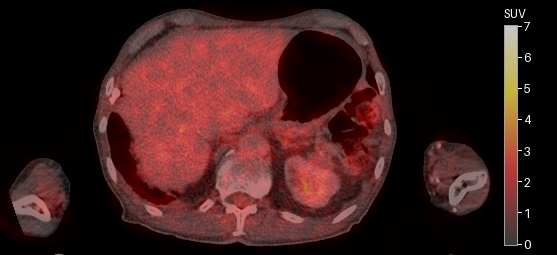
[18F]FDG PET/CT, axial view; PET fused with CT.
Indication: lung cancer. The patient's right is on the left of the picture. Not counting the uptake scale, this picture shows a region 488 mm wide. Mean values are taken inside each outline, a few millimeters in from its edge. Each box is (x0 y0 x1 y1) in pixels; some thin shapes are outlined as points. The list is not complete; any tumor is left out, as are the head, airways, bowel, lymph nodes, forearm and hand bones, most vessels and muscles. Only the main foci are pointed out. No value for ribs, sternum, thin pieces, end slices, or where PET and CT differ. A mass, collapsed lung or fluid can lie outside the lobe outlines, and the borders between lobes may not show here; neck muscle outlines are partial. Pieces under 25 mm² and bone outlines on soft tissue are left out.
Level of the lung bases and upper abdomen.
The left adrenal is at (278 137 294 148). Left kidney (284 155 339 207): mean SUV 2.3, above the liver. Liver (118 28 296 185): mean SUV 2.0. The lower lobe of the left lung is at (368 71 374 84). Lower lobe of the right lung, outline 111,114 116,114 123,123 128,150 140,179 149,188 173,195 171,201 155,204 127,184 112,159 107,134, mean SUV 1.0, below the liver. The pancreas is at (328 145 340 156). Spleen at (314 155 331 165). Stomach with its contents (269 29 364 136): mean SUV 0.5, well below the liver. Aorta (238 132 270 156): mean SUV 1.6, below the liver. The IVC is at (211 123 225 134). Portal or splenic vein at (315 139 330 148). Left paraspinal muscles (246 212 308 238): mean SUV 1.0. Right paraspinal muscles (175 212 234 233): mean SUV 1.0. Left humerus, (449 170 486 206), mean SUV 0.5. Right humerus, (13 195 49 221), mean SUV 1.0. Vertebra at (215 166 270 196) and outline 228,205 236,206 238,209 248,208 249,206 256,208 243,219 243,233 239,235 234,235 237,230 237,216 233,211 226,210. Right ribs at (106 77 114 94) and (100 117 106 130) and (107 157 114 179) and (200 200 213 210) and (144 205 160 215). Left ribs: (375 77 384 93) and (385 120 390 133) and (375 157 384 176) and (334 205 356 222) and (283 212 302 222).